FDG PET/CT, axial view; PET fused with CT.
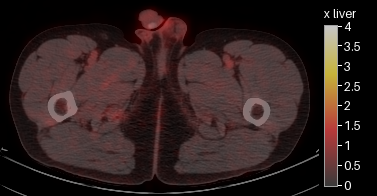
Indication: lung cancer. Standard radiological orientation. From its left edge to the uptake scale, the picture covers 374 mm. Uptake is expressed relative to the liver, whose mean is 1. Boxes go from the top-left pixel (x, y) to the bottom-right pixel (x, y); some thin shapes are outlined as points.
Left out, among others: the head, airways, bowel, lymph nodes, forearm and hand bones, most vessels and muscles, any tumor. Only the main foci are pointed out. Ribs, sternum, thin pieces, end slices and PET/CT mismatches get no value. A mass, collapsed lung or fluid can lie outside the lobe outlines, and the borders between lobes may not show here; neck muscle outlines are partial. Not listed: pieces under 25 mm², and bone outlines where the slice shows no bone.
Level of the upper thighs, below the pelvic bones.
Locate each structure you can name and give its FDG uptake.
[{"structure": "left gluteus maximus", "location": "(180, 130) to (271, 171)", "uptake": "about 0.2 x liver"}, {"structure": "right gluteus maximus", "location": "(43, 128) to (131, 171)", "uptake": "about 0.2 x liver"}, {"structure": "left femur", "location": "(243, 97) to (269, 125)", "uptake": "about 0.3 x liver"}, {"structure": "right femur", "location": "(48, 91) to (77, 121)", "uptake": "about 0.4 x liver"}]